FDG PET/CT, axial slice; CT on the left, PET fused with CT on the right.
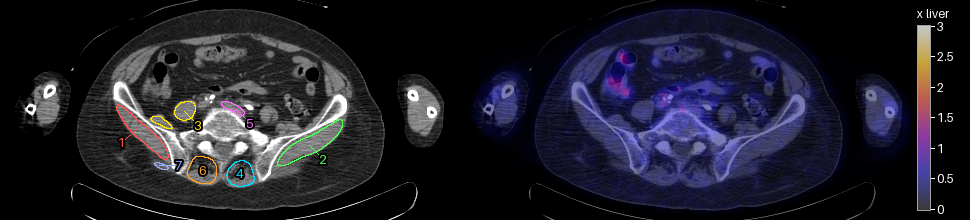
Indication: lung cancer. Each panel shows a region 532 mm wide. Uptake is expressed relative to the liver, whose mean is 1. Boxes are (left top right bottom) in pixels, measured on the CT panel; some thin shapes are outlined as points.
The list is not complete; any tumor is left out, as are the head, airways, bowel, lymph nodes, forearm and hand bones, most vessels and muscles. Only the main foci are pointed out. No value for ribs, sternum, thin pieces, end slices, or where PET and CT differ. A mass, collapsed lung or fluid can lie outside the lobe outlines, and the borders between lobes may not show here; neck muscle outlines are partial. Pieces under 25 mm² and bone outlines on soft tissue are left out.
The slice passes through the pelvis.
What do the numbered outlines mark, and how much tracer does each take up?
1: right gluteus medius, mean uptake 0.3 times the liver's
2: left gluteus medius, mean uptake 0.3 times the liver's
3: right psoas and iliacus, mean uptake 0.4 times the liver's
4: left deep back muscles, mean uptake 0.3 times the liver's
5: left iliac vein
6: right deep back muscles, mean uptake 0.3 times the liver's
7: right gluteus maximus
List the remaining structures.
Left iliac artery: (240 99 254 110)
Right iliac artery: (204 93 214 101)
Right common iliac vein: (198 100 206 109)
Left gluteus maximus: (276 164 299 175)
Left iliacus: outline 324,108 320,118 313,125 297,132 277,134 277,130 285,124 306,125
Left psoas: (260 107 276 122); mean uptake 0.3 times the liver's
Left ilium: outline 337,95 345,100 344,113 332,122 286,144 274,159 269,174 265,179 259,180 256,163 270,142 311,129; mean uptake 0.4 times the liver's
Right ilium: outline 117,82 125,84 132,101 146,119 174,134 187,158 181,173 177,173 172,167 170,153 160,135 114,98 114,86; mean uptake 0.4 times the liver's
Sacrum: (253 132 267 145) and (180 132 194 143) and (199 143 211 154) and (236 145 245 153)
Vertebra: (189 111 255 140); mean uptake 0.5 times the liver's